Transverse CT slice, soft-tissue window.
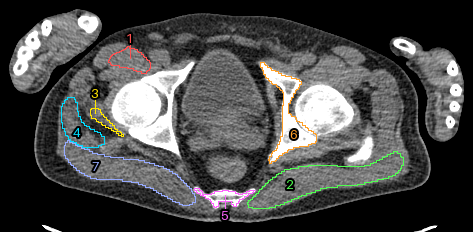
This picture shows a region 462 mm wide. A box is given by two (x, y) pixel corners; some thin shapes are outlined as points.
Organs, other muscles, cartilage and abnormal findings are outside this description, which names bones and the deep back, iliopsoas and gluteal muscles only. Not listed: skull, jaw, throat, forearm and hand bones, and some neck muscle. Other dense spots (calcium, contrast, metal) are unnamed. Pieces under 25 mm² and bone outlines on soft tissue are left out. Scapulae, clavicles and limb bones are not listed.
Pelvic level.
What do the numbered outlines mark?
1: right iliopsoas muscle
2: left gluteus maximus
3: right gluteus minimus
4: right gluteus medius
5: sacrum
6: left pelvic bone
7: right gluteus maximus
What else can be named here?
Right pelvic bone: outline (190, 62) (193, 62) (192, 67) (173, 90) (170, 105) (170, 126) (178, 153) (134, 138) (131, 128) (149, 122) (156, 110) (156, 98) (140, 81) (159, 71) (181, 70)
Left iliopsoas muscle: (307, 56)-(349, 93)